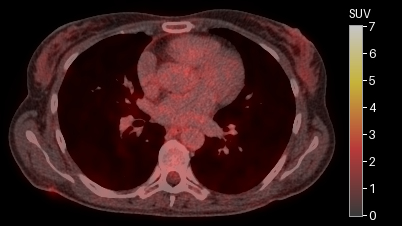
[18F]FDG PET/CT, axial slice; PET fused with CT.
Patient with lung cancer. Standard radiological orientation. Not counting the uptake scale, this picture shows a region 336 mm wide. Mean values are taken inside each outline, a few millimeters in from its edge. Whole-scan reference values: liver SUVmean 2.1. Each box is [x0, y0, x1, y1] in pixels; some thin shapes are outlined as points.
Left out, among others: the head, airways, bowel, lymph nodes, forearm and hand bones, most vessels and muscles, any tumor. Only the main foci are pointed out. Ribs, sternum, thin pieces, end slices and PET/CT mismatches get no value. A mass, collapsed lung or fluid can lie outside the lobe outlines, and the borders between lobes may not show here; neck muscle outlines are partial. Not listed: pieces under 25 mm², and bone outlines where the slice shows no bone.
Chest.
Left lower lobe [190, 118, 290, 192]: SUVmean 0.7, well below the liver. The right lower lobe is at [60, 109, 165, 189], SUVmean 0.6, well below the liver. Right middle lobe, [58, 52, 142, 115], SUVmean 0.5, well below the liver. The left upper lobe is at [210, 29, 294, 132], SUVmean 0.5, well below the liver. Right upper lobe: [87, 33, 149, 64]. Myocardium [195, 50, 242, 98]: SUVmean 1.4, below the liver. Left atrium, [157, 84, 214, 123], SUVmean 1.4, below the liver. Right atrium [137, 53, 154, 89]: SUVmean 1.2, below the liver. Right ventricle, [167, 35, 220, 66], SUVmean 1.4, below the liver. Aorta, [157, 62, 189, 89] and [181, 127, 203, 149], SUVmean 1.5, below the liver. Left deep back muscles [177, 193, 203, 209]: SUVmean 0.8. Right deep back muscles [140, 192, 168, 208]: SUVmean 0.9. Left scapula at [282, 137, 317, 177]. Right scapula at [26, 131, 73, 180]. The sternum is at [162, 22, 191, 32]. The vertebrae (parts of two levels) are at outline 170,141 176,141 188,152 185,178 199,187 205,197 197,198 185,189 177,192 158,189 141,197 141,192 161,177 158,155 161,147 and [170, 195, 174, 205]. Right ribs at [64, 55, 77, 69] and [52, 95, 57, 112] and [57, 130, 65, 152] and outline 156,168 159,170 158,177 133,197 107,197 97,194 81,178 83,176 110,192 125,195 146,184. Left ribs at [261, 45, 279, 60] and [291, 81, 297, 95] and [292, 115, 300, 134] and [260, 156, 283, 189] and [187, 169, 208, 194].